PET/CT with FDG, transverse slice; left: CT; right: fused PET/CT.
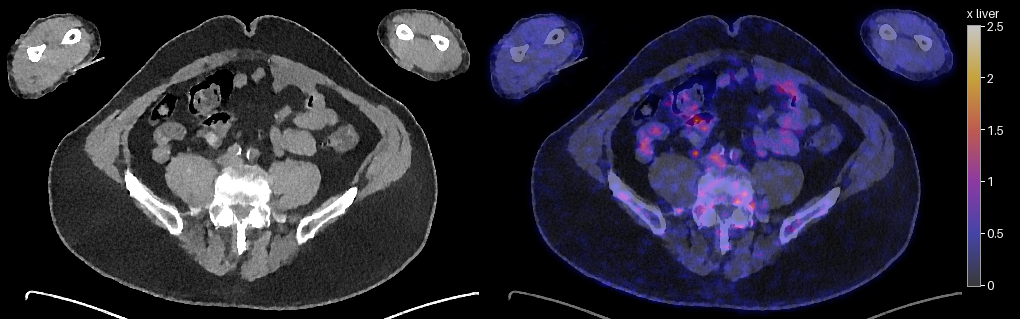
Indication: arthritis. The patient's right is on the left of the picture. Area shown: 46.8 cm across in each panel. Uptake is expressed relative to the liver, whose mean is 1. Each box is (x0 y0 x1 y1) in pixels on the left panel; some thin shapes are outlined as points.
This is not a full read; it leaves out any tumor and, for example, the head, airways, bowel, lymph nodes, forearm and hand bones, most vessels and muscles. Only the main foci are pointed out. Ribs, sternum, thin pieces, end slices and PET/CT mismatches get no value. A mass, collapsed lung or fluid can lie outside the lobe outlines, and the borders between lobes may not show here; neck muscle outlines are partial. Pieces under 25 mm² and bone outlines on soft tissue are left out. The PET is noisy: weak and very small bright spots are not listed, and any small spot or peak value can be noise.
Lower abdomen, at the iliac crests.
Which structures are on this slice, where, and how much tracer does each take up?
Left common iliac artery at (246 148 259 161). Right common iliac artery at (228 143 240 156). Left common iliac vein: (232 157 242 164). The right common iliac vein is at (218 155 231 165). The left deep back muscles are at (246 232 294 276), mean uptake 0.3 times the liver's. Right deep back muscles (183 223 233 271): mean uptake 0.2 times the liver's. Right gluteus medius at (138 205 151 218). Left psoas, (271 163 316 205), mean uptake 0.2 times the liver's. Right psoas (167 154 214 202): mean uptake 0.2 times the liver's. The left ilium is at outline 355,185 358,193 354,203 327,219 298,246 295,231 299,220 320,213, mean uptake 0.6 times the liver's. The right ilium is at outline 124,168 128,168 153,199 180,213 182,235 172,235 164,222 126,189, mean uptake 0.5 times the liver's. Vertebrae (parts of two levels) outline 229,168 244,173 260,171 271,188 269,206 286,216 284,221 272,216 269,224 250,219 244,228 244,249 240,255 236,247 235,222 231,218 215,223 206,213 190,213 192,208 212,203 216,179 and (221 219 231 226) and (252 219 260 226): mean uptake 0.7 times the liver's.